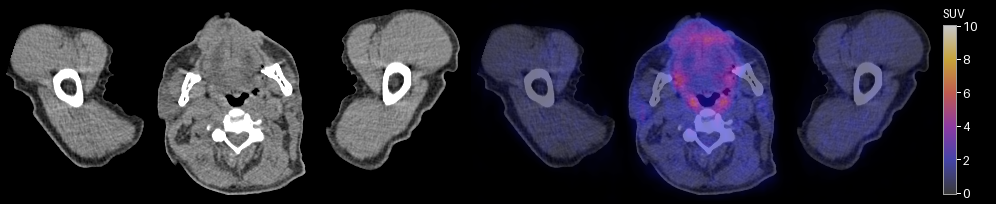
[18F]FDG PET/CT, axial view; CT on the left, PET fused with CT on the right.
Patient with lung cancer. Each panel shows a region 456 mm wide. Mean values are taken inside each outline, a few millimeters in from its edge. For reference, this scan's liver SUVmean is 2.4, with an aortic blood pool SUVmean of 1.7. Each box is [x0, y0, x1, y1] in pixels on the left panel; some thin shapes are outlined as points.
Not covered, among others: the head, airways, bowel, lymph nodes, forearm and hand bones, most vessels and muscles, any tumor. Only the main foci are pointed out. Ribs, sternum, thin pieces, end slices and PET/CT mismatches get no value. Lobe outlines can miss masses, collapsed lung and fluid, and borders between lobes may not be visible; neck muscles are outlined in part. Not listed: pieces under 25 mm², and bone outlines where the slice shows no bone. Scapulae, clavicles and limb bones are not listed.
Level of the upper cervical spine.
The cervical vertebrae (parts of two levels) are at [230, 108, 242, 116] and outline 245,114 253,122 261,120 252,127 261,131 262,139 236,152 224,139 213,138 214,131 219,130 234,147 244,144 250,133 247,130 236,132 225,129 223,119 227,116 231,124 238,124 245,119.
Focal uptake at the level of the upper neck, right of the midline, in front of the spine, at [201, 66, 228, 111]: peak SUV 5.6 in this picture. There is a focus of increased uptake at the level of the upper neck, left of the midline, in front of the spine (peak SUV 5.1 in this picture), at [242, 63, 267, 113]. A focus of increased uptake lies at the level of the upper neck, over 4 cm in front of the spine, near the midline, at [214, 30, 258, 52]; peak SUV 4.8 in this picture. Focal uptake at the level of the upper neck, over 4 cm in front of the spine, at [203, 37, 211, 45]: peak SUV 3.5 in this picture.